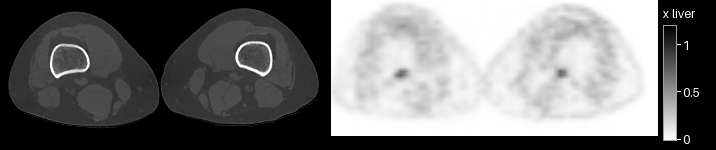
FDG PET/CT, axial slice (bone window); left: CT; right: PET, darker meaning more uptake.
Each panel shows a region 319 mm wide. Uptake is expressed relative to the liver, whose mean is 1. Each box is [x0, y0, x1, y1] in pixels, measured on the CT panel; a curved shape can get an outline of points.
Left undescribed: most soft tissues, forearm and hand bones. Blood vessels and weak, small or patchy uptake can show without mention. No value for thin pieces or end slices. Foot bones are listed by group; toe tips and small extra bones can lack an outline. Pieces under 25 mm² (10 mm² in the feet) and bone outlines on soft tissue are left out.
Thigh level.
| Structure | Location | Uptake |
|---|---|---|
| left femur | [235, 39, 273, 75] | about 0.1 x liver |
| right femur | [50, 42, 90, 77] | about 0.1 x liver |